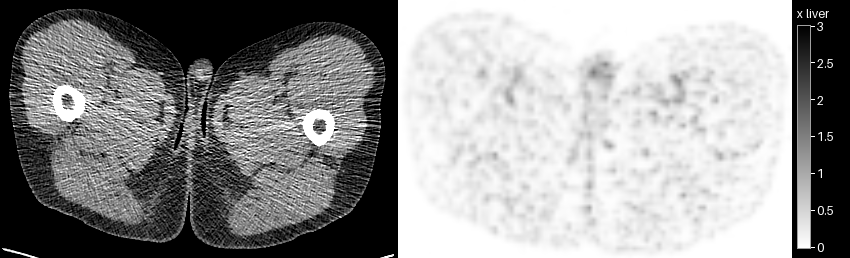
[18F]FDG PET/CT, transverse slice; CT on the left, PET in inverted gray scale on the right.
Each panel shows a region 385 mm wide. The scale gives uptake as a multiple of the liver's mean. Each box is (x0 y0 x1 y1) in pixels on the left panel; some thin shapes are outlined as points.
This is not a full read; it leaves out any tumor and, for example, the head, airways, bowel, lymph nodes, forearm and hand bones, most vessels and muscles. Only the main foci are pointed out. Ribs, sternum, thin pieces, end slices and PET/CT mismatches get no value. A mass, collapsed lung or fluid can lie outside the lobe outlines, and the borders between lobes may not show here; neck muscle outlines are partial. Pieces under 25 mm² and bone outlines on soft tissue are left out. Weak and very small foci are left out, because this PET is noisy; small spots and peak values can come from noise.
Level of the upper thighs, below the pelvic bones.
Left gluteus maximus, (234 161 331 231), mean uptake 0.2 times the liver's. Right gluteus maximus (55 147 137 219): mean uptake 0.3 times the liver's. Left femur, (302 108 334 146), mean uptake 0.2 times the liver's. The right femur is at (52 84 85 121), mean uptake 0.1 times the liver's.